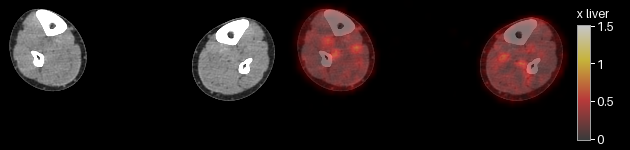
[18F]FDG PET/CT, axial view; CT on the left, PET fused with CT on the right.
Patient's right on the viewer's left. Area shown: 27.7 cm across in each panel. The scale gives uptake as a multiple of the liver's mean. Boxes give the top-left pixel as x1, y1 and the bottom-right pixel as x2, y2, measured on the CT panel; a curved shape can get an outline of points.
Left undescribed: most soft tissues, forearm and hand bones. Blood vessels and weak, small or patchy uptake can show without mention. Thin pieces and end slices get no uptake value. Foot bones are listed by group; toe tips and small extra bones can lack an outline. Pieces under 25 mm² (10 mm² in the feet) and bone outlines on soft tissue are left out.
Lower legs.
The left fibula is at x1=239 y1=58 x2=251 y2=73. Right fibula: x1=32 y1=51 x2=43 y2=66. The left tibia is at x1=216 y1=19 x2=248 y2=45, mean uptake 0.1 times the liver's. The right tibia is at x1=36 y1=9 x2=66 y2=36, mean uptake 0.1 times the liver's.